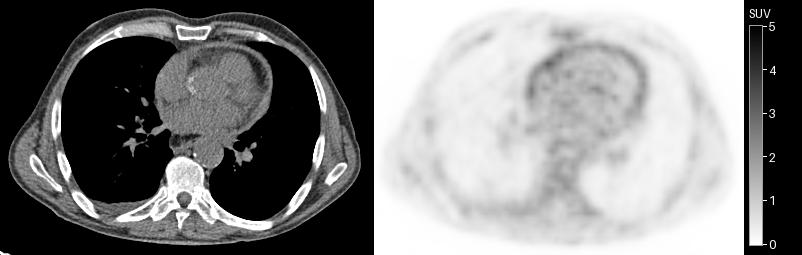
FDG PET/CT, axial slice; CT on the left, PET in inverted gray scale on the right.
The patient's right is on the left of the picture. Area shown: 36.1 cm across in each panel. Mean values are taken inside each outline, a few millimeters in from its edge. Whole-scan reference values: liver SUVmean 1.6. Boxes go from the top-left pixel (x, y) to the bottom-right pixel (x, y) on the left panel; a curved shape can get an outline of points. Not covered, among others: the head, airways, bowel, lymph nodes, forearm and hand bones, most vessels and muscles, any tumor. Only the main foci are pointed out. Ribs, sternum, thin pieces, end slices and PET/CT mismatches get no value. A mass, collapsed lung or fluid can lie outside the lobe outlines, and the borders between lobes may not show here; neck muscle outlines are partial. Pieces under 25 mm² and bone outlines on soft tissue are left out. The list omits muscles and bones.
Chest.
[{"structure": "left lower lobe", "location": "(210, 132) to (315, 219) and (234, 142) to (243, 148)", "uptake": "SUVmean 0.3, well below the liver"}, {"structure": "right lower lobe", "location": "(62, 103) to (172, 201) and (143, 117) to (159, 131)", "uptake": "SUVmean 0.4, well below the liver"}, {"structure": "right middle lobe", "location": "(62, 37) to (173, 124)", "uptake": "SUVmean 0.4, well below the liver"}, {"structure": "left upper lobe", "location": "(247, 43) to (318, 142)", "uptake": "SUVmean 0.3, well below the liver"}, {"structure": "myocardium", "location": "(228, 78) to (264, 110)", "uptake": "SUVmean 1.0, below the liver"}, {"structure": "left atrium", "location": "(171, 102) to (235, 133)", "uptake": "SUVmean 1.4, similar to the liver"}, {"structure": "right atrium", "location": "(154, 57) to (186, 101)", "uptake": "SUVmean 1.8, similar to the liver"}, {"structure": "right ventricle", "location": "(211, 52) to (253, 82)", "uptake": "SUVmean 1.2, below the liver"}, {"structure": "aorta", "location": "(194, 137) to (222, 168) and (190, 72) to (216, 97)", "uptake": "SUVmean 1.4, similar to the liver"}]